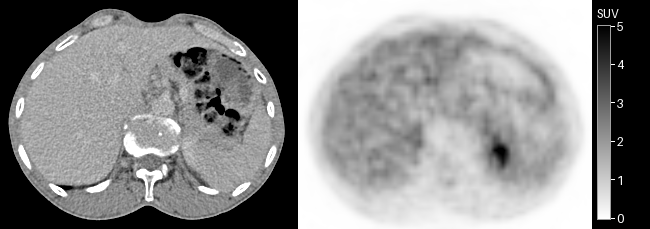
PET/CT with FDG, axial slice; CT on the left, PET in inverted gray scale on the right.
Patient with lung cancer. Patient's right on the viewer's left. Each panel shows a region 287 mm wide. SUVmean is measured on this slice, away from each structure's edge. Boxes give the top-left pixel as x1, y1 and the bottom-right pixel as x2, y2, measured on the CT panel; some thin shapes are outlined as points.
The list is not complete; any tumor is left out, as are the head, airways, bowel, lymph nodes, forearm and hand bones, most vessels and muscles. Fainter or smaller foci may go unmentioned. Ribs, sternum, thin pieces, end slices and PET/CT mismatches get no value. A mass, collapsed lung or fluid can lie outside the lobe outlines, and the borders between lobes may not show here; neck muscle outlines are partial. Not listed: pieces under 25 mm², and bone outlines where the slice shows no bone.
Abdomen.
The left adrenal gland is at x1=179 y1=110 x2=189 y2=124. Left kidney at x1=184 y1=135 x2=198 y2=166. Liver x1=22 y1=25 x2=214 y2=184: SUVmean about 2.1. Pancreas, outline 163,64 182,71 191,82 194,110 202,123 190,121 187,90 172,78 159,74 159,67, SUVmean about 1.6. The spleen is at x1=196 y1=108 x2=269 y2=189, SUVmean about 1.8. Stomach x1=226 y1=79 x2=251 y2=110: SUVmean about 1.8. Aorta, x1=150 y1=96 x2=174 y2=115, SUVmean about 2.0. Inferior vena cava, x1=115 y1=93 x2=142 y2=121, SUVmean about 1.6. The portal and splenic vein is at x1=179 y1=88 x2=186 y2=101 and x1=119 y1=45 x2=125 y2=50. The left deep back muscles are at x1=156 y1=179 x2=214 y2=214, SUVmean about 0.7. Right deep back muscles x1=76 y1=181 x2=142 y2=212: SUVmean about 0.7. The vertebrae (parts of two levels) are at x1=163 y1=119 x2=178 y2=132 and x1=124 y1=136 x2=158 y2=155 and x1=163 y1=164 x2=166 y2=174 and x1=136 y1=170 x2=162 y2=200. The right ribs are at x1=56 y1=36 x2=75 y2=49 and x1=32 y1=62 x2=43 y2=77 and x1=16 y1=98 x2=23 y2=115 and x1=19 y1=145 x2=29 y2=167 and x1=50 y1=184 x2=65 y2=195. The left ribs are at x1=236 y1=44 x2=245 y2=55 and x1=255 y1=68 x2=265 y2=81 and x1=267 y1=102 x2=272 y2=115 and x1=266 y1=145 x2=275 y2=166 and x1=233 y1=182 x2=249 y2=195.
On PET there is increased uptake at x1=195 y1=144 x2=209 y2=163, in or next to the left kidney (peak over SUV 5, where the scale ends).